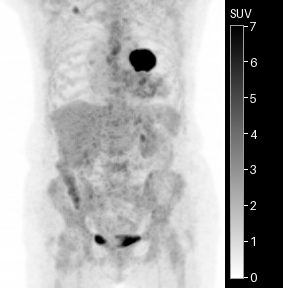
FDG PET maximum intensity projection (MIP), anterior view, from the shoulders to the upper thighs; darker means more uptake.
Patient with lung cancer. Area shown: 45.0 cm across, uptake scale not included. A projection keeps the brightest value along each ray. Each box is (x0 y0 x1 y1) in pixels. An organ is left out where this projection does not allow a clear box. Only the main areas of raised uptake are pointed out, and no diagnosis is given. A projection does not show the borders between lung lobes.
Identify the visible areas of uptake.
Heart, (88 58 162 107), peak SUV 4.8 in this picture. The liver is at (50 99 149 171), projected value about SUV 2.5. The spleen is at (133 102 181 140), projected value about SUV 2.0. The left kidney is at (129 112 161 164), peak SUV 4.6 in this picture. Urinary bladder (100 233 142 251): peak over SUV 7, where the scale ends.
Increased uptake in the chest, left of the midline covers (128 47 157 72) (peak over SUV 7, where the scale ends). A focus of increased uptake lies in the chest, near the midline, at (111 39 121 56); peak SUV 5.1 in this picture. There is a focus of increased uptake in the lower neck or upper chest, right of the midline (peak SUV 4.4 in this picture), at (72 7 79 14). Focal uptake in the chest, near the midline, at (111 60 118 76): peak SUV 3.7 in this picture. Focal uptake in the chest, near the midline, at (110 23 122 38): peak SUV 3.5 in this picture. There is a focus of increased uptake in the chest, near the midline (peak SUV 3.3 in this picture), at (108 35 113 45).
Further increased uptake at (94 235 107 245) and (68 187 79 203) (highest among them: peak over SUV 7, where the scale ends) lies outside the named organs, though on this projection it may overlap them.